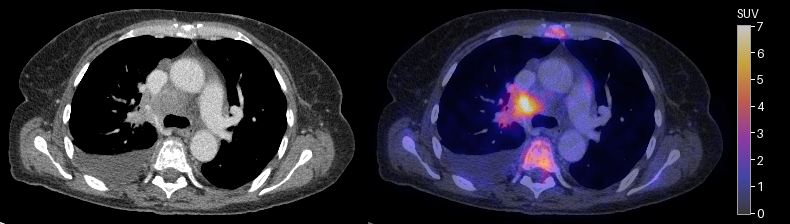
18F-FDG PET/CT, transverse slice; left: CT; right: fused PET/CT.
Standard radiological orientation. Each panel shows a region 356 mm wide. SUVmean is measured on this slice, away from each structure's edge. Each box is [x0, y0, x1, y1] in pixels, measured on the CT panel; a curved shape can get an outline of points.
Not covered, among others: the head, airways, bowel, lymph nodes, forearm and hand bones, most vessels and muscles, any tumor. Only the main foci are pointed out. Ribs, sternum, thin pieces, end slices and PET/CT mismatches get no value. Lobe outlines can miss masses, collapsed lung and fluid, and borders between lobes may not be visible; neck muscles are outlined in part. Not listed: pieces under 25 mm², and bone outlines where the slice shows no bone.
Chest.
[{"structure": "left lower lobe", "location": "[202, 151, 261, 189]", "uptake": "SUVmean 0.5"}, {"structure": "right lower lobe", "location": "[75, 141, 115, 151]"}, {"structure": "left upper lobe", "location": "[199, 39, 285, 169]", "uptake": "SUVmean 0.4"}, {"structure": "right upper lobe", "location": "[69, 36, 188, 149]", "uptake": "SUVmean 0.6"}, {"structure": "aorta", "location": "[171, 59, 204, 92] and [189, 130, 218, 161]", "uptake": "SUVmean 1.1"}, {"structure": "pulmonary artery", "location": "[200, 84, 225, 133]", "uptake": "SUVmean 1.2"}, {"structure": "left deep back muscles", "location": "[172, 188, 205, 204]", "uptake": "SUVmean 0.5"}, {"structure": "right deep back muscles", "location": "[132, 185, 164, 201]", "uptake": "SUVmean 0.5"}, {"structure": "left scapula", "location": "[260, 150, 311, 193]"}, {"structure": "right scapula", "location": "[34, 137, 71, 177]"}, {"structure": "sternum", "location": "[174, 25, 199, 37]"}, {"structure": "vertebra", "location": "[155, 141, 186, 171] and [152, 179, 186, 197]", "uptake": "SUVmean 3.6"}, {"structure": "right ribs", "location": "[119, 30, 133, 40] and [74, 65, 87, 86] and [63, 107, 70, 123] and [65, 138, 73, 158] and [86, 176, 108, 190]"}, {"structure": "left ribs", "location": "[237, 33, 251, 43] and [276, 71, 285, 90] and [286, 111, 291, 126] and [279, 138, 287, 158] and [187, 169, 197, 184] and [248, 170, 268, 190]"}]
Focal uptake in the chest, near the midline, at [147, 94, 170, 114]: peak above SUV 7, the top of the scale.